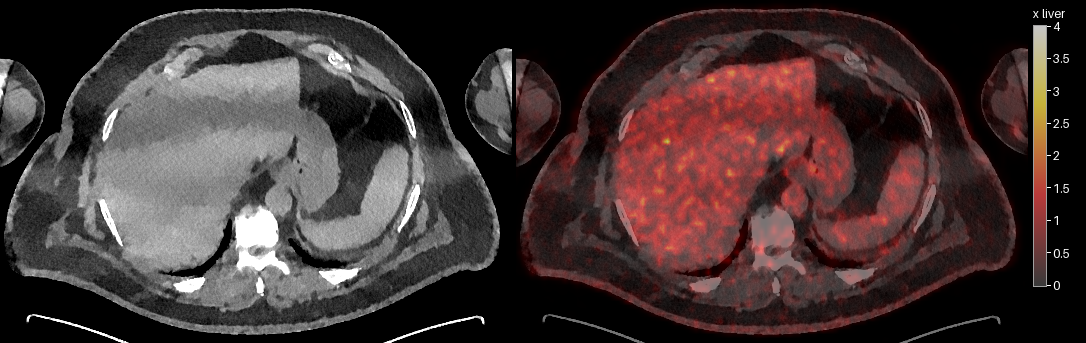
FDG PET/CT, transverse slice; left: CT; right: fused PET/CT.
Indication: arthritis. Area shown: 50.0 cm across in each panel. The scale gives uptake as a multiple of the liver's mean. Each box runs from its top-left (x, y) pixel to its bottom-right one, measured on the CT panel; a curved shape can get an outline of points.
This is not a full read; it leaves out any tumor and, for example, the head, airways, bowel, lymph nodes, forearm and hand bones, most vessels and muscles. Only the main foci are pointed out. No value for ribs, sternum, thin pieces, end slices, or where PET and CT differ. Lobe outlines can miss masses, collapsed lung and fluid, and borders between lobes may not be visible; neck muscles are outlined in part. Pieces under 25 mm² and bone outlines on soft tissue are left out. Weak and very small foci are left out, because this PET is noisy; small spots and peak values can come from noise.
Level of the lung bases and upper abdomen.
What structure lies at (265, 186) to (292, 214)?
Aorta, mean uptake 0.9 times the liver's.
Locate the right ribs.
At (103, 110) to (116, 139) and (100, 200) to (122, 246) and (175, 277) to (204, 291).
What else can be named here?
Right deep back muscles: (203, 268) to (254, 304); mean uptake 0.2 times the liver's
Liver: (103, 57) to (298, 267); mean uptake on this slice 1.0 times the whole liver's mean
Spleen: (301, 146) to (410, 251); mean uptake 0.7 times the liver's
Left deep back muscles: (266, 268) to (317, 300); mean uptake 0.2 times the liver's
Vertebrae (parts of three levels): (238, 222) to (278, 246) and (267, 250) to (275, 257) and (239, 252) to (249, 257) and (238, 256) to (280, 271) and (258, 282) to (263, 292)
Inferior vena cava: (227, 176) to (246, 192)
Left ribs: (400, 100) to (414, 138) and (398, 185) to (419, 232) and (320, 270) to (357, 283)
Right lower lobe: outline (229, 227) (229, 240) (226, 248) (208, 269) (197, 274) (178, 274) (195, 270) (211, 261) (221, 248)
Left lower lobe: (295, 247) to (335, 266)
Stomach: (276, 103) to (338, 211); mean uptake 0.8 times the liver's